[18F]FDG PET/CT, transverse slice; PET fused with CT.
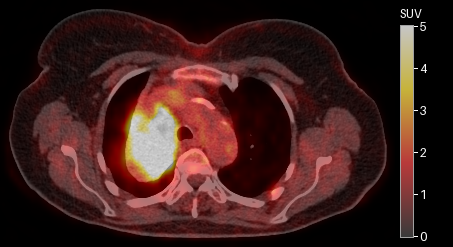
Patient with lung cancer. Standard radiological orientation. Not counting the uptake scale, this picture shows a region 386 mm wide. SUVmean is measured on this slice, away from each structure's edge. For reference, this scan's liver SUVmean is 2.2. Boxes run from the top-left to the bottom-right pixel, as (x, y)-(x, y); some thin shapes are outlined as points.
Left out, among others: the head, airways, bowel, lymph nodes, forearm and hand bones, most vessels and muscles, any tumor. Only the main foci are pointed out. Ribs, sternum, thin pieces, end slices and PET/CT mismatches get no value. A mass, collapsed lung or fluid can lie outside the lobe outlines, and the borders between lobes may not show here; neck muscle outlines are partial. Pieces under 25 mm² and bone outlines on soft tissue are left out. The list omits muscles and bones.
The slice passes through the chest.
| Structure | Location | Uptake |
|---|---|---|
| left lower lobe | (220, 169)-(266, 196) | - |
| right lower lobe | (112, 169)-(145, 196) | - |
| left upper lobe | (221, 80)-(290, 186) | SUVmean 0.4, well below the liver |
| right upper lobe | (104, 74)-(146, 168) and outline (173, 164) (173, 173) (169, 182) (163, 188) (146, 196) (141, 183) (158, 180) | SUVmean 0.7, well below the liver |
| aorta | (184, 100)-(237, 165) | SUVmean 1.6, below the liver |
Increased uptake in the chest, right of the midline, next to the right upper lobe covers (125, 104)-(178, 180) (peak above SUV 5, the top of the scale).